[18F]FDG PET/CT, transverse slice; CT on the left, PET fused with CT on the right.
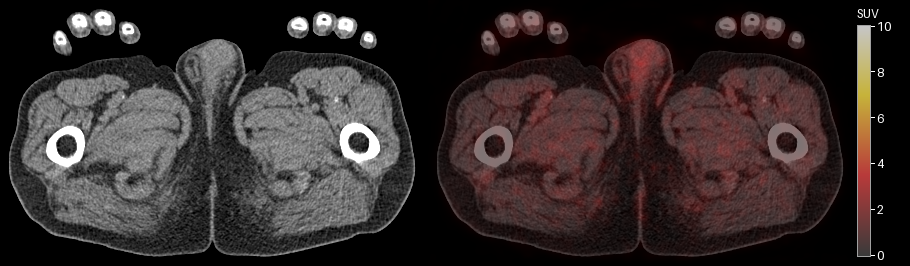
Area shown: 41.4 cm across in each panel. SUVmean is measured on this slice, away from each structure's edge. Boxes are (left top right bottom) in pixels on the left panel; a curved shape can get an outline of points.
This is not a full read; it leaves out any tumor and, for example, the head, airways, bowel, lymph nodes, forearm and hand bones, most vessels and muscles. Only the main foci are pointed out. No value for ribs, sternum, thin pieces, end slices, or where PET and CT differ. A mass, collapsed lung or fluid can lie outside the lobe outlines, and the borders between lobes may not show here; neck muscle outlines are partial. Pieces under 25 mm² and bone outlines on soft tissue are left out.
Level of the upper thighs, below the pelvic bones.
| Structure | Location | Uptake |
|---|---|---|
| left gluteus maximus | (278 172 367 230) | mean SUV 0.7 |
| right gluteus maximus | (55 180 148 228) | mean SUV 0.7 |
| left femur | (340 122 379 162) | mean SUV 0.5 |
| right femur | (46 125 84 167) | mean SUV 0.5 |